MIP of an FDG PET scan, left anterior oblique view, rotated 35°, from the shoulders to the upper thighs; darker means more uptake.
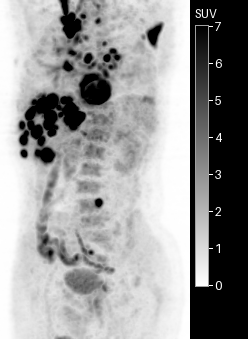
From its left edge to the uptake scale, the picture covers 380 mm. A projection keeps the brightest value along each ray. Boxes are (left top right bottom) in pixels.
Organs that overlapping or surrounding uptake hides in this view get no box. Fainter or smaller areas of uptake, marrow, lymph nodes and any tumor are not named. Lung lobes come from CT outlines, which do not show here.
Heart (53 58 113 114): peak over SUV 7, where the scale ends. The spleen is at (107 94 158 138), projected value about SUV 2.2. The left kidney is at (108 124 145 182), peak SUV 3.8 in this picture. The right kidney is at (55 129 90 186), peak SUV 4.3 in this picture. The urinary bladder is at (61 268 106 297), peak SUV 4.7 in this picture.
There is a focus of increased uptake over the sternum (peak over SUV 7, where the scale ends), at (57 0 71 15). Increased uptake over the sternum covers (61 17 89 43) (peak over SUV 7, where the scale ends). An area of increased uptake lies in the lower chest or upper abdomen, near the midline, covering (55 98 85 125); peak over SUV 7, where the scale ends. Increased uptake in the lower chest or upper abdomen, right of the midline covers (18 97 51 146) (peak over SUV 7, where the scale ends). Increased uptake in the chest, right of the midline covers (43 33 83 74) (peak over SUV 7, where the scale ends). There is a focus of increased uptake over the spine (peak over SUV 7, where the scale ends), at (93 197 103 209).
Further increased uptake at (37 233 55 261) and (57 245 75 266) (brightest of these: peak over SUV 7, where the scale ends) lies outside the named organs, though on this projection it may overlap them. There is also increased uptake at (32 135 56 165), (46 92 61 109), (67 122 80 132) and (19 149 28 158) on this projection (brightest of these: peak over SUV 7, where the scale ends).